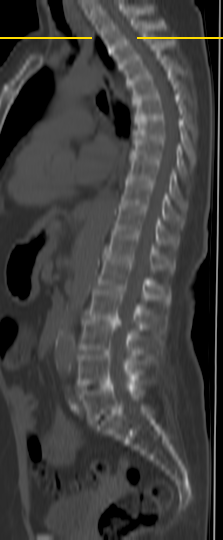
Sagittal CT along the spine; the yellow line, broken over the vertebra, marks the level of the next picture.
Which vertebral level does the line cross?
The line runs through the body of T2.
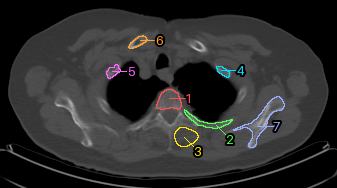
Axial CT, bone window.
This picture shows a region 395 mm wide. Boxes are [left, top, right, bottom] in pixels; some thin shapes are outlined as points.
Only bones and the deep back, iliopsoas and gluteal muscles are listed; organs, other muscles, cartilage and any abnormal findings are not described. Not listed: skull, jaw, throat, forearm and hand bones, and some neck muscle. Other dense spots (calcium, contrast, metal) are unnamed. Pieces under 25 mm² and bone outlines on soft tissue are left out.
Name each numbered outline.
1: T2 vertebra
2: left 3rd rib
3: left deep back muscles
4: left 1st rib
5: right 1st rib
6: right clavicle
7: left scapula
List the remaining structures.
Part of T3: outline 179,112 195,128 181,125 170,138 160,126 143,129 144,124 154,119 158,113 170,125
Left 2nd rib: [237, 88, 245, 103]
Right 2nd rib: [99, 98, 109, 113]
Right 3rd rib: [128, 108, 155, 129]
Left clavicle: [190, 41, 207, 52]
Right scapula: outline 60,91 68,95 85,120 103,124 110,129 94,127 89,132 92,144 84,145 81,142 83,134 73,122 70,112 54,102
Right deep back muscles: [139, 127, 166, 148]